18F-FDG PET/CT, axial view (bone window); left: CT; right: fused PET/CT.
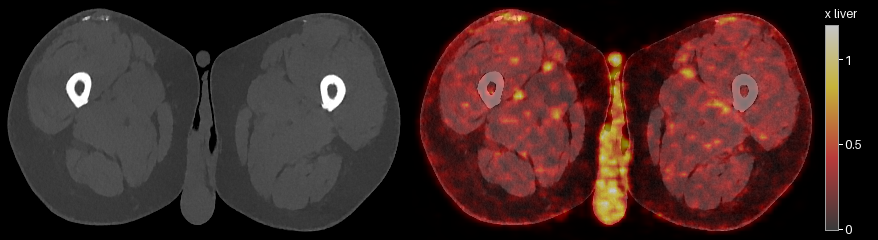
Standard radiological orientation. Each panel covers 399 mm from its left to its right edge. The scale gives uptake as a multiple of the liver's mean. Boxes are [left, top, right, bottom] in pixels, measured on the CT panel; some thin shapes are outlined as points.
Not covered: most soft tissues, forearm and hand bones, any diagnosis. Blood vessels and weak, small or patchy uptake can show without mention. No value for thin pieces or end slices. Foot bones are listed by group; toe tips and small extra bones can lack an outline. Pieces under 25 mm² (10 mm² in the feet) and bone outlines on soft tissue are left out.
Thighs.
Left femur [320, 72, 347, 111]: mean uptake 0.1 times the liver's. Right femur [65, 70, 92, 108]: mean uptake 0.2 times the liver's.